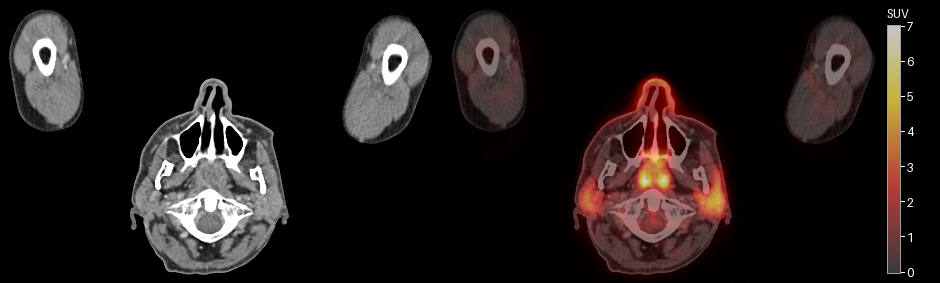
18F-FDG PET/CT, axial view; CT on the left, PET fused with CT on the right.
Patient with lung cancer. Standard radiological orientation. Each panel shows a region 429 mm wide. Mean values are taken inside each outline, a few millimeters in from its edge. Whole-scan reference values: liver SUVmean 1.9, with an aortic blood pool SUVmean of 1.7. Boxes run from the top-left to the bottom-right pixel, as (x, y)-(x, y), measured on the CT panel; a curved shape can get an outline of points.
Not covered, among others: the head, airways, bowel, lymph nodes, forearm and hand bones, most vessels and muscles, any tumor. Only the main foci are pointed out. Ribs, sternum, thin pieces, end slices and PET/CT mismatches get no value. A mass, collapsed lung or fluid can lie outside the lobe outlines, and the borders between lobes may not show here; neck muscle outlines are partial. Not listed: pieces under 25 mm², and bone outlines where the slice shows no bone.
Level of the upper cervical spine.
The left humerus is at (382, 43)-(406, 85), SUVmean 0.3. Right humerus (33, 38)-(55, 76): SUVmean 0.5. Cervical vertebrae (parts of two levels), outline (209, 189) (252, 210) (247, 216) (240, 217) (227, 234) (212, 242) (189, 232) (178, 217) (179, 210) (175, 214) (168, 212) (174, 204) and (205, 198)-(216, 209), SUVmean 0.8.
A focus of increased uptake lies at the level of the upper neck, near the midline, next to the spine, at (194, 148)-(227, 190); peak above SUV 7, the top of the scale. A focus of increased uptake lies at the level of the upper neck, far left of the midline, at (253, 172)-(281, 215); peak SUV 4.5 in this picture. Focal uptake at the level of the upper neck, over 4 cm in front of the spine, near the midline, at (192, 78)-(230, 108): peak SUV 4.0 in this picture. A focus of increased uptake lies at the level of the upper neck, far right of the midline, at (139, 185)-(153, 211); peak SUV 3.7 in this picture.